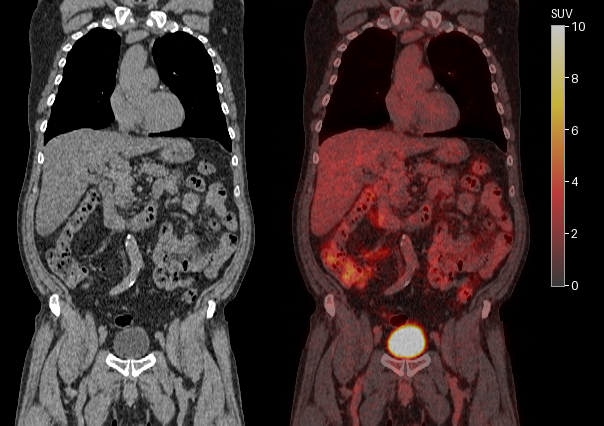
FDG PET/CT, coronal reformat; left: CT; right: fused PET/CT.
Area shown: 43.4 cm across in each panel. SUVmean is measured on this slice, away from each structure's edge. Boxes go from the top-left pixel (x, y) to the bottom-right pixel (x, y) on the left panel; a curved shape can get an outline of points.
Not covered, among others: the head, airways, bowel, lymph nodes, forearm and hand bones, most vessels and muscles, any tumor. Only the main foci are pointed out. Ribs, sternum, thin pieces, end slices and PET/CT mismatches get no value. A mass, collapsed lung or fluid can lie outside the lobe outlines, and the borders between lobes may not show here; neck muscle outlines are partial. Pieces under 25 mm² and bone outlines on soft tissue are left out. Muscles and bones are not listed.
The plane lies in the middle of the trunk.
Urinary bladder (113, 328) to (148, 357): peak above SUV 10, the top of the scale. The gallbladder is at (90, 176) to (96, 181). The liver is at outline (76, 129) (112, 131) (113, 133) (119, 133) (123, 137) (132, 137) (133, 139) (178, 140) (169, 144) (159, 145) (150, 151) (131, 155) (128, 158) (126, 168) (112, 168) (108, 160) (104, 164) (101, 162) (96, 166) (88, 166) (86, 169) (87, 174) (91, 175) (91, 177) (73, 209) (52, 232) (45, 235) (38, 234) (35, 228) (35, 212) (42, 183) (43, 160) (45, 159) (43, 157) (43, 148) (54, 137), SUVmean 2.3. Left lower lobe, (157, 122) to (230, 149), SUVmean 0.1, well below the liver. Right lower lobe, (43, 118) to (109, 144), SUVmean 0.3, well below the liver. Right middle lobe, (49, 84) to (114, 121), SUVmean 0.3, well below the liver. Left upper lobe, (153, 32) to (225, 127), SUVmean 0.3, well below the liver. Right upper lobe (59, 28) to (119, 89): SUVmean 0.4, well below the liver. Pancreas (111, 180) to (133, 207) and (140, 161) to (167, 175): SUVmean 1.9, below the liver. The stomach is at (159, 139) to (193, 162), SUVmean 1.8, below the liver. The myocardium is at outline (157, 90) (169, 90) (181, 99) (186, 111) (185, 121) (181, 127) (169, 132) (151, 132) (143, 127) (141, 111) (147, 123) (154, 128) (171, 128) (180, 119) (180, 109) (177, 103) (171, 97) (153, 97) (152, 94), SUVmean 1.0, below the liver. The right atrium is at (109, 86) to (139, 128), SUVmean 1.7, below the liver. Left ventricle (141, 96) to (179, 127): SUVmean 1.6, below the liver. Aorta, (119, 45) to (146, 102) and (125, 235) to (142, 264), SUVmean 1.9, below the liver. Left iliac or femoral artery: (156, 330) to (162, 339). The right iliac artery is at outline (132, 265) (138, 266) (133, 282) (117, 294) (111, 294) (111, 289) (128, 275) and (98, 325) to (103, 331), SUVmean 1.6, below the liver. The left external iliac or femoral vein is at (159, 336) to (164, 346). Right iliac or femoral vein at (99, 328) to (106, 342). Inferior vena cava: (119, 126) to (127, 136) and (119, 250) to (125, 267). The portal and splenic vein is at (92, 163) to (133, 183) and (146, 176) to (152, 181), SUVmean 2.2, similar to the liver. The pulmonary artery is at (142, 68) to (157, 87), SUVmean 1.7, below the liver.
There is increased uptake outside the named organs at (67, 261) to (94, 282), (50, 253) to (64, 264), (103, 216) to (106, 220) and (90, 253) to (94, 254) (brightest of these: peak SUV 5.5 in this picture). Uptake is also increased at (92, 195) to (98, 198) (peak SUV 4.4 in this picture).